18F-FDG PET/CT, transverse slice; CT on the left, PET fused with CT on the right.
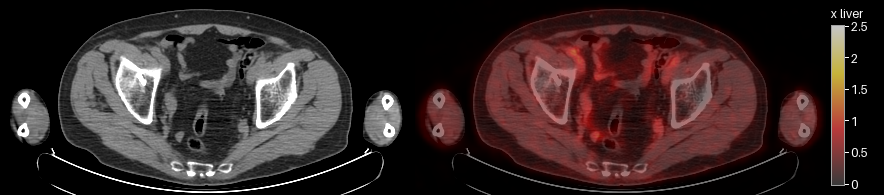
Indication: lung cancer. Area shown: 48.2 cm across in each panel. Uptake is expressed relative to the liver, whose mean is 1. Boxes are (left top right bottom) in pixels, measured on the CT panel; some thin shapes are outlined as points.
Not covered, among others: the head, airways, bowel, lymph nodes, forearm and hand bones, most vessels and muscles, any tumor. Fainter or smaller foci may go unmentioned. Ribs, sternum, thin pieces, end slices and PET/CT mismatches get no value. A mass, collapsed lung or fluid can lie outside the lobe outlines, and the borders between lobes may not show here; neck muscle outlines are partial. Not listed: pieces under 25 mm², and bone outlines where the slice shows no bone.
Pelvis.
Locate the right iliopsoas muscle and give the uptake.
At (112 42 155 68); about 0.5 x liver.
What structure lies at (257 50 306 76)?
Left iliopsoas muscle, about 0.4 x liver.
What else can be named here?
Right gluteus minimus: outline 98,61 103,62 108,81 127,114 116,111 99,91 94,79; about 0.4 x liver
Left iliac bone and acetabulum: (256 63 296 127); about 0.2 x liver
Left gluteus maximus: outline 324,124 329,126 305,151 277,156 245,171 236,170 236,165 243,158 272,139 297,129; about 0.3 x liver
Left external iliac or femoral artery: (256 56 266 65)
Right gluteus maximus: outline 80,116 127,132 156,151 168,164 169,170 161,170 115,150 88,128; about 0.4 x liver
Left external iliac vein: (246 64 258 83)
Left gluteus minimus: outline 308,67 314,70 310,97 296,115 280,122 296,100 304,71; about 0.3 x liver
Right gluteus medius: (71 63 110 121); about 0.4 x liver
Sacrum: (171 162 231 175)
Right external iliac or femoral vein: (157 54 168 72)
Right external iliac or femoral artery: (150 48 159 56)
Right iliac bone and acetabulum: (116 57 160 123); about 0.4 x liver
Left gluteus medius: (277 69 337 131); about 0.4 x liver